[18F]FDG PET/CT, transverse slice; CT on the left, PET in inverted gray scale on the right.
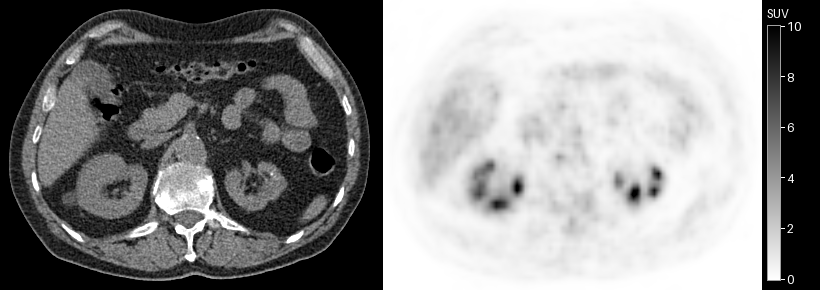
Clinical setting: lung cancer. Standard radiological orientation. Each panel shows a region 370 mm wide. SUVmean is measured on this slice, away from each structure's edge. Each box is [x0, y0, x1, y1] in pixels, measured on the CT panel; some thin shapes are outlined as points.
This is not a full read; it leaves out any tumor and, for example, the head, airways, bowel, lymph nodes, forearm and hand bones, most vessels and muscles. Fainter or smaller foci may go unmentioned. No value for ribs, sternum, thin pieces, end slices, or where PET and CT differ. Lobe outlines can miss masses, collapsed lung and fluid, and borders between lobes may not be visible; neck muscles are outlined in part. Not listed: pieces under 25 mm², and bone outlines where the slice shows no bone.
Abdominal level.
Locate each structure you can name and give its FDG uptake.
[{"structure": "gallbladder", "location": "[74, 60, 108, 94]", "uptake": "SUVmean about 1.3"}, {"structure": "left kidney", "location": "[225, 161, 287, 210]", "uptake": "SUVmean about 4.1"}, {"structure": "right kidney", "location": "[77, 154, 147, 217]", "uptake": "SUVmean about 4.0"}, {"structure": "liver", "location": "[37, 74, 98, 185]", "uptake": "SUVmean about 2.4"}, {"structure": "pancreas", "location": "[143, 95, 187, 130]", "uptake": "SUVmean about 1.6"}, {"structure": "spleen", "location": "[302, 195, 327, 219]"}, {"structure": "aorta", "location": "[174, 134, 205, 164]", "uptake": "SUVmean about 1.6"}, {"structure": "inferior vena cava", "location": "[146, 134, 164, 147]"}, {"structure": "left deep back muscles", "location": "[197, 229, 270, 264]", "uptake": "SUVmean about 0.7"}, {"structure": "right deep back muscles", "location": "[106, 234, 182, 267]", "uptake": "SUVmean about 0.7"}, {"structure": "vertebra", "location": "outline 209,178 213,186 213,196 207,208 210,217 191,237 195,257 189,261 185,257 188,240 184,234 177,233 176,228 193,228 206,215 195,208 168,213 157,204 156,198 163,195 173,198 180,192 195,189", "uptake": "SUVmean about 2.3"}, {"structure": "right ribs", "location": "[43, 100, 51, 108] and [32, 126, 41, 140] and [32, 172, 38, 190] and [128, 222, 157, 236] and [62, 225, 82, 241]"}, {"structure": "left ribs", "location": "[342, 95, 350, 113] and [349, 138, 353, 154] and [334, 188, 342, 205] and [213, 212, 247, 231] and [286, 231, 302, 242]"}]
Increased uptake in or close to the left kidney lies at [232, 175, 239, 186], [243, 183, 257, 203] and [264, 167, 278, 197]; highest among them: peak over SUV 10, where the scale ends. On PET there is increased uptake at [87, 161, 140, 211], in or next to the right kidney (peak over SUV 10, where the scale ends).